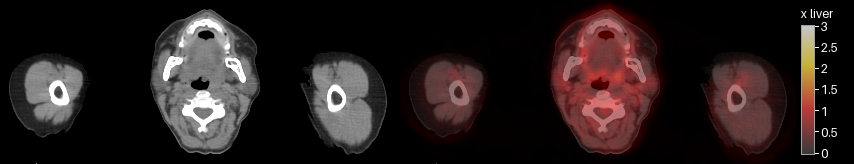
[18F]FDG PET/CT, axial view; left: CT; right: fused PET/CT.
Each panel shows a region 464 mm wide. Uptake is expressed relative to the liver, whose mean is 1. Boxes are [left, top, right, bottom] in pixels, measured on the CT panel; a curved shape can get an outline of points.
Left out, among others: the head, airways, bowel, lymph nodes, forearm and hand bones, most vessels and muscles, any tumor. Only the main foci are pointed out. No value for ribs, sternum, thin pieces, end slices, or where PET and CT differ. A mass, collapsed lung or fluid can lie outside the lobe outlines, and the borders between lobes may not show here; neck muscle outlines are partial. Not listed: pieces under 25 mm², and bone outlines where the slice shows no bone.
Level of the upper cervical spine.
On this slice:
- Left humerus: [327, 84, 345, 110]; mean uptake 0.4 times the liver's
- Right humerus: [49, 80, 68, 104]; mean uptake 0.3 times the liver's
- Cervical vertebrae (parts of two levels): [197, 91, 208, 97] and [183, 98, 224, 131]